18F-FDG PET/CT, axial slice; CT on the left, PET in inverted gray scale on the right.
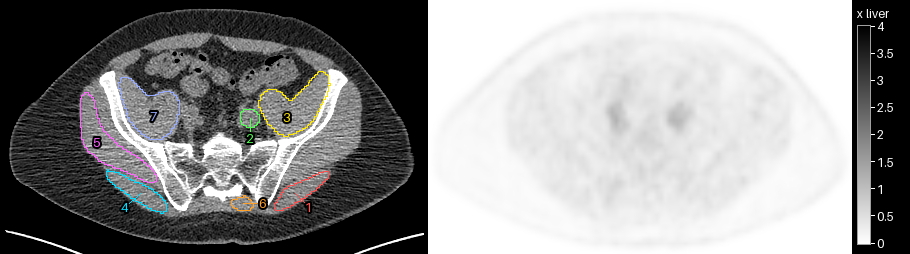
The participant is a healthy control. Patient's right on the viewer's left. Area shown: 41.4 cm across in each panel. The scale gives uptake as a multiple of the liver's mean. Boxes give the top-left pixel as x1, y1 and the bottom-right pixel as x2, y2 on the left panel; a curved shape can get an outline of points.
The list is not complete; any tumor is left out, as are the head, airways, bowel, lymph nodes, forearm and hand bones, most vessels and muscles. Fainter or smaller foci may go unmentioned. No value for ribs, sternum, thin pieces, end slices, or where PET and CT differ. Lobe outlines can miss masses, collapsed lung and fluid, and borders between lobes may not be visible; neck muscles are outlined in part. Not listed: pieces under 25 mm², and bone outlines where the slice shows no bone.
Pelvis.
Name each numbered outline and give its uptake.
1: left gluteus maximus, mean uptake 0.4 times the liver's
2: left iliac vein, mean uptake 1.0 times the liver's
3: left iliopsoas, mean uptake 0.3 times the liver's
4: right gluteus maximus, mean uptake 0.4 times the liver's
5: right gluteus medius, mean uptake 0.3 times the liver's
6: left deep back muscles
7: right iliopsoas, mean uptake 0.3 times the liver's
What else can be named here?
Right iliac artery: x1=180 y1=102 x2=188 y2=111
Right iliac vein: x1=181 y1=106 x2=196 y2=127
Right deep back muscles: x1=192 y1=194 x2=219 y2=211; mean uptake 0.3 times the liver's
Left gluteus medius: outline 349,91 357,95 360,109 359,133 354,147 334,161 312,168 296,178 286,179 297,155 331,127 344,95; mean uptake 0.3 times the liver's
Right gluteus minimus: outline 95,89 102,91 109,117 128,145 118,142 101,125 95,107; mean uptake 0.3 times the liver's
Left ilium: outline 329,69 336,69 347,78 337,95 330,119 297,148 273,198 265,207 258,207 255,191 261,175 275,159 278,140 300,134 315,121 331,85; mean uptake 0.4 times the liver's
Right ilium: outline 109,71 114,72 126,121 151,142 165,145 166,164 176,172 190,195 185,210 178,210 169,201 149,160 114,124 109,100 100,84 101,75; mean uptake 0.4 times the liver's
Sacrum: x1=166 y1=132 x2=276 y2=193 and x1=204 y1=183 x2=242 y2=201; mean uptake 0.5 times the liver's